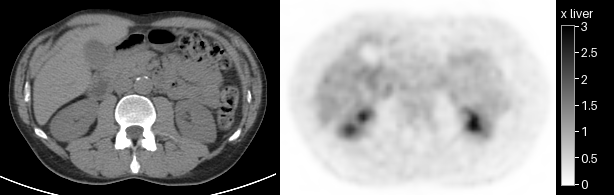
18F-FDG PET/CT, axial view; CT on the left, PET in inverted gray scale on the right.
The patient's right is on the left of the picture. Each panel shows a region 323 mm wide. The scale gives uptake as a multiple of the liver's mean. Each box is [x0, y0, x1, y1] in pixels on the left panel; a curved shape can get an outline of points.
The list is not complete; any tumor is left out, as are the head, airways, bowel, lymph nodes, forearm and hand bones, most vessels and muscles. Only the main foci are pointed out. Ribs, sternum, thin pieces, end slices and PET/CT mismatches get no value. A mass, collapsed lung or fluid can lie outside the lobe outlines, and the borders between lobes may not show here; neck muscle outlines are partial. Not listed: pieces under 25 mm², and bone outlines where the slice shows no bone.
Abdomen.
[{"structure": "gallbladder", "location": "[84, 40, 110, 67]", "uptake": "about 0.5 x liver"}, {"structure": "left kidney", "location": "[178, 102, 215, 138]", "uptake": "about 1.6 x liver"}, {"structure": "right kidney", "location": "[50, 100, 95, 140]", "uptake": "about 1.5 x liver"}, {"structure": "liver", "location": "[34, 22, 127, 125]", "uptake": "mean uptake on this slice 0.9 times the whole liver's mean"}, {"structure": "pancreas", "location": "[109, 53, 144, 75]", "uptake": "about 0.7 x liver"}, {"structure": "stomach with its contents", "location": "[141, 29, 177, 51]"}, {"structure": "aorta", "location": "[134, 76, 152, 93]", "uptake": "about 0.8 x liver"}, {"structure": "IVC", "location": "[113, 77, 131, 92]", "uptake": "about 1.0 x liver"}, {"structure": "left paraspinal muscles", "location": "[142, 142, 194, 175]", "uptake": "about 0.3 x liver"}, {"structure": "right paraspinal muscles", "location": "[73, 143, 129, 176]", "uptake": "about 0.4 x liver"}, {"structure": "left psoas muscle", "location": "[154, 98, 173, 131]", "uptake": "about 0.3 x liver"}, {"structure": "right psoas muscle", "location": "[97, 99, 113, 135]", "uptake": "about 0.3 x liver"}, {"structure": "vertebrae (parts of two levels)", "location": "[115, 95, 155, 150] and [121, 139, 130, 147] and [140, 140, 149, 149] and [130, 158, 138, 172]", "uptake": "about 0.8 x liver"}, {"structure": "right ribs", "location": "[25, 84, 29, 100] and [35, 129, 45, 138]"}, {"structure": "left rib", "location": "[230, 131, 239, 140]"}]
On PET there is increased uptake at [188, 114, 200, 130], in or next to the left kidney (up to 2.9 x liver). On PET there is increased uptake at [66, 126, 74, 133] and [79, 112, 87, 120], in or next to the right kidney (brightest of these: up to 2.6 x liver).